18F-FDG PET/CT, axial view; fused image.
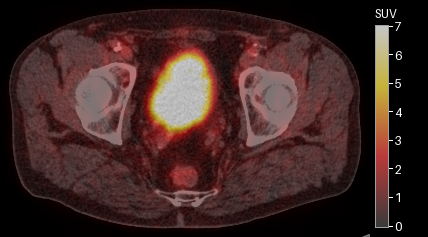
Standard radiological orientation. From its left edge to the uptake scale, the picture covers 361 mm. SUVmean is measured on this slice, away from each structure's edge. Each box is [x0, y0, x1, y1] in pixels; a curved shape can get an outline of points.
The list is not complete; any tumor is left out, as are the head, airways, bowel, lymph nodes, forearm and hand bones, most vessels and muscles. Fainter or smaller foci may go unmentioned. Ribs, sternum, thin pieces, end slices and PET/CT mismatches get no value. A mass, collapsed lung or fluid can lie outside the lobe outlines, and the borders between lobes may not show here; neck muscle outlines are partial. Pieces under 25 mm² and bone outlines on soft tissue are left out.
Pelvic level.
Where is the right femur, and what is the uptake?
At [76, 77, 110, 110]; SUVmean about 0.4.
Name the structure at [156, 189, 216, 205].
Sacrum, SUVmean about 0.7.
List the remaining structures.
Left femur: [269, 88, 285, 106]
Left ilium and acetabulum: [239, 66, 296, 145]; SUVmean about 0.7
Right external iliac or femoral vein: [120, 46, 132, 59]
Left external iliac or femoral vein: [239, 51, 252, 67]
Left gluteus maximus: [211, 138, 344, 210]; SUVmean about 0.6
Right gluteus medius: [17, 74, 51, 136]; SUVmean about 0.6
Left iliopsoas: [257, 40, 304, 70]; SUVmean about 0.8
Right external iliac or femoral artery: [109, 40, 119, 50]
Right ilium and acetabulum: [76, 62, 136, 144]; SUVmean about 0.7
Left gluteus medius: [305, 69, 347, 144]; SUVmean about 0.7
Right iliopsoas: [62, 35, 112, 65]; SUVmean about 0.7
Right gluteus minimus: [46, 82, 79, 128]; SUVmean about 0.9
Right gluteus maximus: [31, 138, 158, 214]; SUVmean about 0.6
Left external iliac or femoral artery: [248, 43, 261, 56]
Urinary bladder: [152, 49, 217, 125]; peak over SUV 7, where the scale ends
Left gluteus minimus: [290, 66, 322, 133]; SUVmean about 0.8